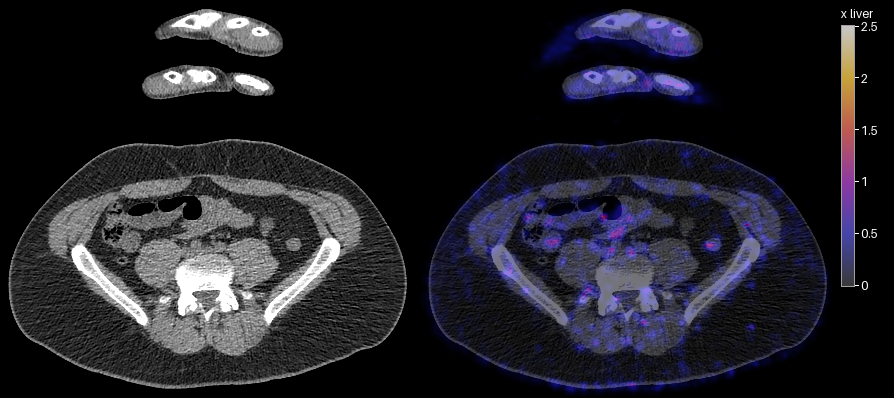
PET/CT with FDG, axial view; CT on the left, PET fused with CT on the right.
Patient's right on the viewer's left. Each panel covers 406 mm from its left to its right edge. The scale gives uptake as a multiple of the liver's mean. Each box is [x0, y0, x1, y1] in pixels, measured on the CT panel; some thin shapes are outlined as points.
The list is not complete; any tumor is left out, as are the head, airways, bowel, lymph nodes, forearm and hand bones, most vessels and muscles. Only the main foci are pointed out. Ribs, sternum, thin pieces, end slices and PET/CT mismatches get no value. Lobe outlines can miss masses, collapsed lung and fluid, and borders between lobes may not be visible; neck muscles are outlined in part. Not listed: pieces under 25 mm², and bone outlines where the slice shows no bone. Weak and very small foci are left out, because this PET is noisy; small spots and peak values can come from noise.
Level of the iliac crests.
[{"structure": "left common iliac artery", "location": "[216, 242, 226, 250]"}, {"structure": "right common iliac artery", "location": "[191, 240, 201, 250]"}, {"structure": "left common iliac vein", "location": "[196, 246, 216, 253]"}, {"structure": "right common iliac vein", "location": "[182, 246, 195, 256]"}, {"structure": "left deep back muscles", "location": "[216, 309, 261, 353]", "uptake": "mean uptake 0.2 times the liver's"}, {"structure": "right deep back muscles", "location": "[153, 309, 204, 351]", "uptake": "mean uptake 0.2 times the liver's"}, {"structure": "left gluteus medius", "location": "[310, 275, 324, 290]"}, {"structure": "right gluteus medius", "location": "[83, 279, 122, 310]"}, {"structure": "left psoas", "location": "[230, 239, 273, 282]", "uptake": "mean uptake 0.1 times the liver's"}, {"structure": "right psoas", "location": "[136, 240, 179, 287]", "uptake": "mean uptake 0.1 times the liver's"}, {"structure": "right iliacus", "location": "outline 100,265 121,277 132,289 135,298 117,287 106,276"}, {"structure": "left ilium", "location": "outline 330,235 339,245 335,261 331,261 280,308 268,324 263,318 265,309 304,274", "uptake": "mean uptake 0.2 times the liver's"}, {"structure": "right ilium", "location": "outline 77,243 82,243 92,255 105,278 142,309 147,317 146,325 140,324 126,308 77,268 71,256 71,249", "uptake": "mean uptake 0.2 times the liver's"}, {"structure": "vertebrae (parts of two levels)", "location": "[176, 266, 238, 314] and [242, 292, 252, 298] and [160, 297, 169, 302] and [222, 302, 229, 311] and [190, 303, 196, 308] and [205, 311, 212, 319]", "uptake": "mean uptake 0.2 times the liver's"}]